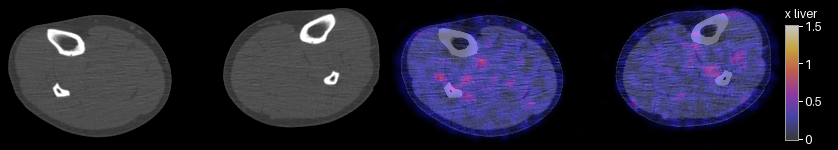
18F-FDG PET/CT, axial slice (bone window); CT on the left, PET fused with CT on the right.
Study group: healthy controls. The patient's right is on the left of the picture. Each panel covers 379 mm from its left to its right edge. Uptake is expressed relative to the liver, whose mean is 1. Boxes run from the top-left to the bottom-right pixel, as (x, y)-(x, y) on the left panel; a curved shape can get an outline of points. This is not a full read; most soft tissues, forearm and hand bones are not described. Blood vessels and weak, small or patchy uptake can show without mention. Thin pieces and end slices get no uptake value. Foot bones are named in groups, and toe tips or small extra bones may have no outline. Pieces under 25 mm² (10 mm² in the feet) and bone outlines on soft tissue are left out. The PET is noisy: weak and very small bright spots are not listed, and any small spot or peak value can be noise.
The slice passes through the lower legs.
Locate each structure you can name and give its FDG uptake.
Anatomy and uptake:
- Left fibula: (323, 71)-(339, 85)
- Right fibula: (52, 83)-(69, 97)
- Left tibia: (299, 13)-(335, 44); about 0.1 x liver
- Right tibia: (46, 28)-(85, 57); about 0.1 x liver